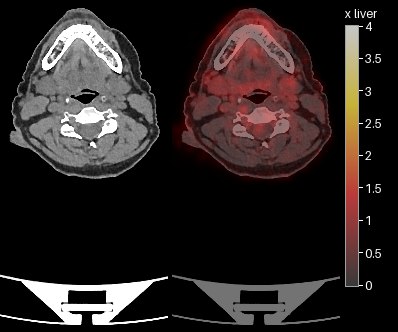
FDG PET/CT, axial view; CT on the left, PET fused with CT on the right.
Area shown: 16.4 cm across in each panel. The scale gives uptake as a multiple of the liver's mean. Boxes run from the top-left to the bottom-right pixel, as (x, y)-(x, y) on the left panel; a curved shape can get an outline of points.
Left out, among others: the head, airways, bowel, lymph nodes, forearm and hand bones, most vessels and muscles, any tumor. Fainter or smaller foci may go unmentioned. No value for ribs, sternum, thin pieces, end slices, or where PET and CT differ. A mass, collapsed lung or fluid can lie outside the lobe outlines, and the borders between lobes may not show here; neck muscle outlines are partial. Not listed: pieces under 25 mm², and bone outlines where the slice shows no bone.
Level of the middle cervical spine.
Cervical vertebrae (parts of two levels), (62, 107)-(116, 123) and (99, 119)-(116, 137) and (62, 124)-(73, 130) and (63, 133)-(81, 138), mean uptake 0.7 times the liver's.